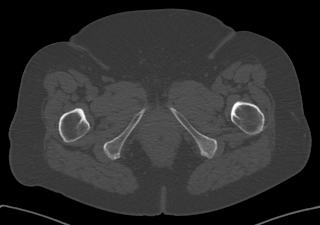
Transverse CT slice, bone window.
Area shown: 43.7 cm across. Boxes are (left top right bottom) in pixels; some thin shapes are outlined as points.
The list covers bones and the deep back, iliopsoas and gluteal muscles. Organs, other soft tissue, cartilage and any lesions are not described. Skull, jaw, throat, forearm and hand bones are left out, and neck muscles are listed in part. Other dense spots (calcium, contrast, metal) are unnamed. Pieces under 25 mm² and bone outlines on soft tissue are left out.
Pelvis.
| Structure | Location |
|---|---|
| left inferior pubic (ischiopubic) ramus and ischium | outline 166,105 175,108 199,133 215,139 216,149 211,158 202,155 198,144 |
| right inferior pubic (ischiopubic) ramus and ischium | outline 146,106 142,117 123,141 119,157 112,160 105,155 103,150 105,142 119,136 133,117 |
| left femur | (230 101 264 134) |
| right femur | (58 108 89 142) |
| left gluteus maximus | (190 136 272 193) |
| right gluteus maximus | (46 142 135 191) |
| left iliopsoas | (228 95 237 104) |
| right iliopsoas | (82 106 85 110) |